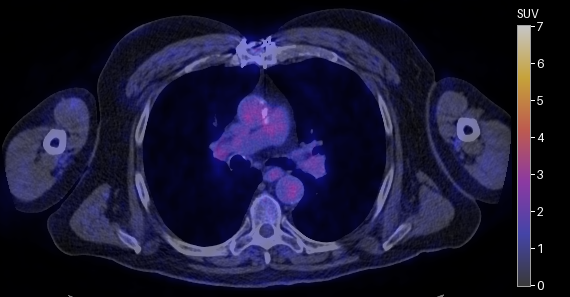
[18F]FDG PET/CT, axial view; PET fused with CT.
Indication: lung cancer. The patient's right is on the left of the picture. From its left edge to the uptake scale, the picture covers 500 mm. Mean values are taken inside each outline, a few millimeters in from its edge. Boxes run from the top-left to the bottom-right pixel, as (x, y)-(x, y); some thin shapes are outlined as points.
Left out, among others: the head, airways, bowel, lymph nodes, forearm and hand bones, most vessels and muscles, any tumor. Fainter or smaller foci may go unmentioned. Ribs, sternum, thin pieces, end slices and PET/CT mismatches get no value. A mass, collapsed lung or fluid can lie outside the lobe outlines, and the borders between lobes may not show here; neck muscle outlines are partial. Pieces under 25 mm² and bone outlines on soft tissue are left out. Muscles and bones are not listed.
Chest.
The left lower lobe is at (292, 169)-(380, 240), SUVmean 0.5. Right lower lobe, (151, 167)-(260, 245), SUVmean 0.4. The left upper lobe is at (268, 60)-(384, 173), SUVmean 0.5. Right upper lobe (144, 66)-(257, 185): SUVmean 0.4. Aorta (237, 95)-(265, 126) and (275, 175)-(303, 203): SUVmean 2.0. Pulmonary artery, (224, 106)-(288, 154) and (301, 157)-(325, 176), SUVmean 1.9.